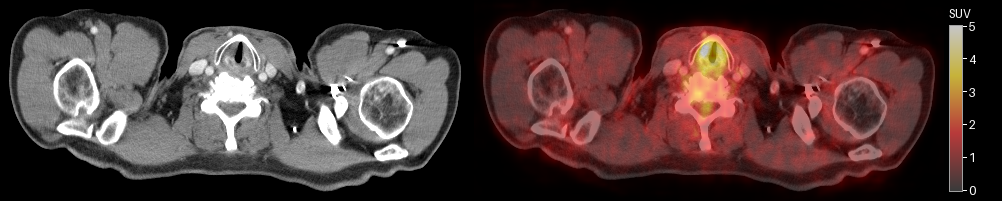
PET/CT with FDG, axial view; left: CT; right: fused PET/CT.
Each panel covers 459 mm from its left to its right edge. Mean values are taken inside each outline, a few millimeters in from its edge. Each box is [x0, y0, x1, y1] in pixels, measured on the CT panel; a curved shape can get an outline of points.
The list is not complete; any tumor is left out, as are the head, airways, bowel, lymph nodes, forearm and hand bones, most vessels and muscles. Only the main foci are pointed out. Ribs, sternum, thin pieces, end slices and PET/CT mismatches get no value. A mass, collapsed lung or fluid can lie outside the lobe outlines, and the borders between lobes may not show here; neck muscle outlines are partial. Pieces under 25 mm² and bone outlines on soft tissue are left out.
The slice passes through the middle of the neck.
| Structure | Location | Uptake |
|---|---|---|
| left deep back muscles (part) | [237, 119, 266, 147] | SUVmean 1.3 |
| right deep back muscles (part) | [194, 116, 221, 144] | SUVmean 1.4 |
| left clavicle | [318, 105, 341, 145] | SUVmean 1.0 |
| right clavicle | [97, 112, 127, 143] | SUVmean 0.9 |
| left humerus | [358, 77, 412, 139] | SUVmean 0.5 |
| right humerus | [53, 58, 98, 117] | SUVmean 0.7 |
| left scapula | [375, 144, 406, 160] and [333, 94, 347, 124] | SUVmean 0.8 |
| right scapula | [58, 116, 92, 137] | SUVmean 1.0 |
| cervical vertebrae (parts of two levels) | [220, 73, 239, 83] and outline 219,76 224,79 221,83 230,87 247,76 253,84 249,97 253,101 266,99 259,102 258,115 243,115 235,122 232,128 235,147 232,149 225,146 227,125 219,114 202,109 202,102 208,99 200,93 212,96 216,90 210,82 215,84 | SUVmean 2.5 |
There is a focus of increased uptake in the middle of the neck, near the midline, in front of the spine (peak above SUV 5, the top of the scale), at [225, 42, 236, 58]. Focal uptake in the middle of the neck, left of the midline, in front of the spine, at [237, 46, 247, 65]: peak SUV 4.2 in this picture.